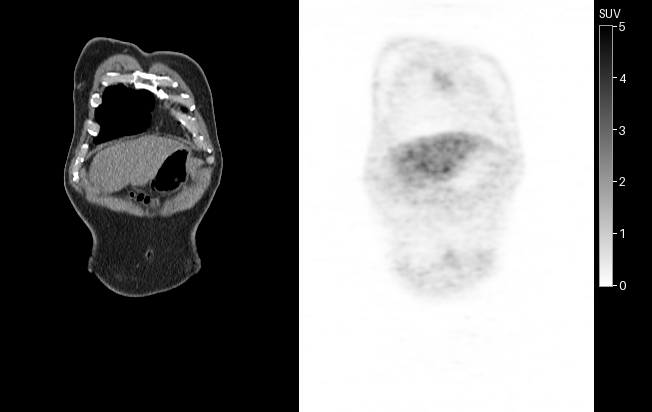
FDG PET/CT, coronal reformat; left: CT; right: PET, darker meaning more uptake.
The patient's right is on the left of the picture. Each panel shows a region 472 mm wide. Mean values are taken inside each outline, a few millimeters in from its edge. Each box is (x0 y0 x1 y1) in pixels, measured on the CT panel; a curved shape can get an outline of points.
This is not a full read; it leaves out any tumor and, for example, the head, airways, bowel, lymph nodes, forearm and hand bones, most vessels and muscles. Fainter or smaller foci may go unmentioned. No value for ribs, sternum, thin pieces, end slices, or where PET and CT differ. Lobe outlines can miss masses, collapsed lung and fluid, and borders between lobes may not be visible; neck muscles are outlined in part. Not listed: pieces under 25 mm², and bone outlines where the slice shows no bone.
The plane lies in the front part of the trunk.
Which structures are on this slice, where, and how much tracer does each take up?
Structures:
Liver: (89 135 182 192); SUVmean 2.0
Right middle lobe: (94 101 153 141); SUVmean 0.2
Right upper lobe: (103 86 153 102)
Stomach: (150 146 191 192); SUVmean 0.5
Sternum: (133 71 156 93)
Right rib: (91 94 94 106)